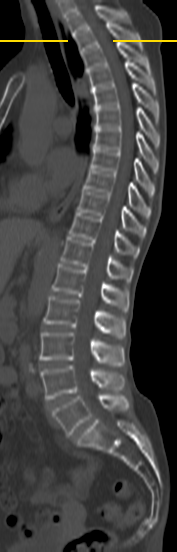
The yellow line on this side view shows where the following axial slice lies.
Level: T2.
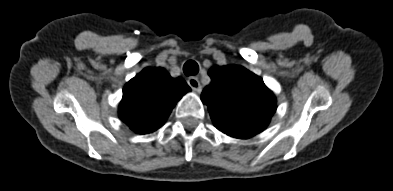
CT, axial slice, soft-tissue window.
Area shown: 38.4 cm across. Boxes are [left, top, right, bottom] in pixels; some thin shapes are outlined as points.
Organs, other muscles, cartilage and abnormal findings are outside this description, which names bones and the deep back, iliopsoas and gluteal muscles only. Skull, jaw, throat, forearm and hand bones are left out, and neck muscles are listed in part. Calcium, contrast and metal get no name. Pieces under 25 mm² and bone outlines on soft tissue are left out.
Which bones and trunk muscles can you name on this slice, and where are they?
T2 vertebra at [176, 93, 204, 121] and [185, 136, 193, 160]. The part of T3 is at [159, 122, 184, 143] and [194, 124, 218, 145]. The left 1st rib is at [264, 76, 280, 92]. The left 2nd rib is at [277, 102, 286, 117]. Left 3rd rib: [206, 124, 244, 143] and [257, 124, 278, 141]. The right 1st rib is at [110, 89, 121, 106] and [127, 73, 135, 80]. Right 2nd rib: [110, 118, 119, 129]. Right 3rd rib: [133, 129, 163, 141]. The left clavicle is at [240, 48, 257, 63]. Right clavicle at [125, 52, 140, 68]. The left scapula is at outline 317,88 329,96 330,104 312,115 307,130 295,146 294,155 284,158 292,139 288,136 271,144 296,120. Right scapula at outline 66,91 111,136 98,131 90,134 90,142 99,158 89,154 87,140 77,128 74,117 69,112 58,112 54,107 55,99. Left deep back muscles: [194, 139, 218, 157]. The right deep back muscles are at [159, 138, 183, 157].